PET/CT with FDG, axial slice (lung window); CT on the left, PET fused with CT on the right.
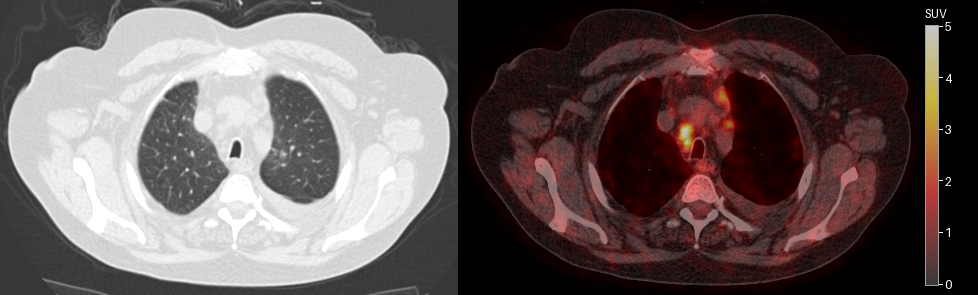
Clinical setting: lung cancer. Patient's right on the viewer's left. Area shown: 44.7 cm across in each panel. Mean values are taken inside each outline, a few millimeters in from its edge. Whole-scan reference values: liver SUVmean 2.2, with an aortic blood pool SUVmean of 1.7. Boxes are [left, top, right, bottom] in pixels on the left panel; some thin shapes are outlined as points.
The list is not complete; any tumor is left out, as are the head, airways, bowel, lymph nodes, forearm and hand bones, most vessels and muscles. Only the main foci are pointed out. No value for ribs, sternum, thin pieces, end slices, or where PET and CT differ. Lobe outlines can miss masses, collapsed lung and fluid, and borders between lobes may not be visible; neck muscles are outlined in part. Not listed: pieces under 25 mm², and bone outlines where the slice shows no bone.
Chest.
Outlined structures:
Left upper lobe: [260, 75, 339, 203]; SUVmean 0.4, well below the liver
Right upper lobe: [138, 80, 228, 214]; SUVmean 0.4, well below the liver
Left deep back muscles: [241, 223, 277, 248]; SUVmean 0.5
Right deep back muscles: [190, 223, 231, 248]; SUVmean 0.4
Left scapula: outline 389,167 395,176 383,185 366,220 366,233 359,238 334,240 324,247 330,236 352,227 365,216 376,198 379,176; SUVmean 0.9
Right scapula: outline 77,157 88,163 101,202 111,212 135,224 144,237 143,241 133,228 109,218 101,230 88,226 92,207 85,181 73,166; SUVmean 0.7
Sternum: [223, 49, 255, 75]
Vertebrae (parts of two levels): [220, 175, 256, 202] and [220, 209, 228, 214] and [246, 211, 254, 216] and [218, 212, 254, 236] and [206, 220, 216, 225] and [260, 221, 269, 227]; SUVmean 1.4
Right ribs: [146, 75, 180, 114] and [127, 163, 149, 210]
Left ribs: [298, 72, 317, 93] and [337, 164, 350, 199] and [255, 198, 288, 230]
There is a focus of increased uptake in the chest, near the midline (peak above SUV 5, the top of the scale), at [218, 125, 229, 147].